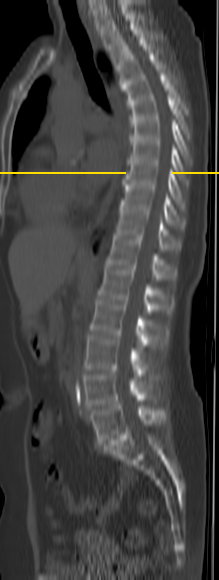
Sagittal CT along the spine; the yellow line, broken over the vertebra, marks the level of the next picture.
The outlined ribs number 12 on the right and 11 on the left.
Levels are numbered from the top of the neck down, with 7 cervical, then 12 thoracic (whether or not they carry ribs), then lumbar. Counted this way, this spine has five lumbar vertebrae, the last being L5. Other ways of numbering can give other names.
The line crosses the T9 vertebral body.
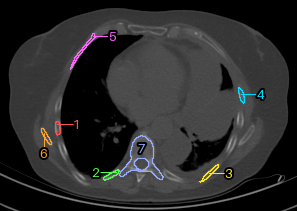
Axial CT, bone window.
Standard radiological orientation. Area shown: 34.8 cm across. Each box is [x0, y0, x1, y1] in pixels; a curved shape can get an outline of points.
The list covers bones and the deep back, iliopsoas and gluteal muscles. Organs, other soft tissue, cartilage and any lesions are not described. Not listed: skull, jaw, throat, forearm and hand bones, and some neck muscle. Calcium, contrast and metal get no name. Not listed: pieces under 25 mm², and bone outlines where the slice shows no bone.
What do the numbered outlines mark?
1: right rib
2: right rib
3: left rib
4: left rib
5: right rib
6: right scapula
7: T9 vertebra
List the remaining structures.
Part of T8: [136, 173, 143, 181]
Sternum: [128, 25, 167, 34]
Left scapula: [238, 126, 254, 145]
Left deep back muscles: [142, 175, 175, 191]
Right deep back muscles: [113, 175, 135, 189]
Right ribs: [55, 98, 60, 111] and [59, 143, 67, 160] and [73, 172, 88, 185]
Left ribs: [200, 34, 224, 56] and [237, 113, 243, 127] and [226, 136, 236, 154] and [163, 170, 184, 182]